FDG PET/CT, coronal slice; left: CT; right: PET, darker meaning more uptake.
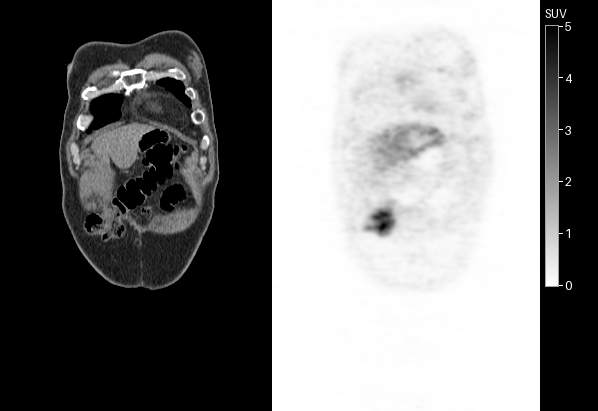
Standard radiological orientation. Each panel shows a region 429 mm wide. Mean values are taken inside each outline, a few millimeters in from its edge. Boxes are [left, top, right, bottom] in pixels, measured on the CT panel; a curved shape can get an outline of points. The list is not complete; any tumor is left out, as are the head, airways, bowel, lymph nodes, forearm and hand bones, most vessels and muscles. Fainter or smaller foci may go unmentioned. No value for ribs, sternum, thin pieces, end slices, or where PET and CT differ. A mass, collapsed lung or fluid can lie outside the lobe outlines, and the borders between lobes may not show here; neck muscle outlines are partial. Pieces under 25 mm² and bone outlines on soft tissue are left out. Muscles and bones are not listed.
The plane lies in the front part of the trunk.
| Structure | Location | Uptake |
|---|---|---|
| liver | [90, 124, 153, 189] | SUVmean 1.8 |
| right middle lobe | [87, 94, 121, 132] | SUVmean 0.3, well below the liver |
| left upper lobe | [157, 79, 190, 106] | - |
| stomach | [137, 128, 170, 151] | SUVmean 1.5, below the liver |
| right ventricle | [154, 105, 160, 110] | - |
Further areas of uptake in the abdomen or pelvis: [107, 221, 114, 230] and [104, 212, 114, 217]; brightest of these: peak above SUV 5, the top of the scale.